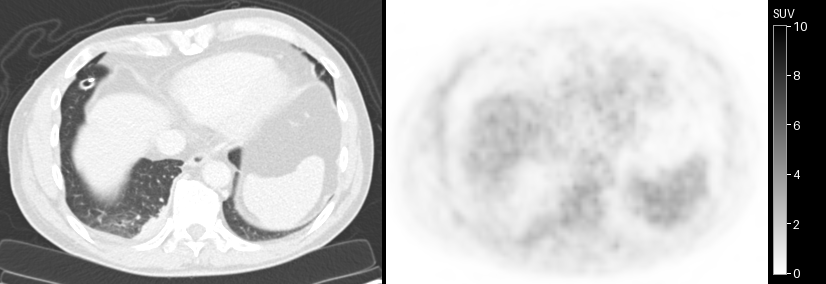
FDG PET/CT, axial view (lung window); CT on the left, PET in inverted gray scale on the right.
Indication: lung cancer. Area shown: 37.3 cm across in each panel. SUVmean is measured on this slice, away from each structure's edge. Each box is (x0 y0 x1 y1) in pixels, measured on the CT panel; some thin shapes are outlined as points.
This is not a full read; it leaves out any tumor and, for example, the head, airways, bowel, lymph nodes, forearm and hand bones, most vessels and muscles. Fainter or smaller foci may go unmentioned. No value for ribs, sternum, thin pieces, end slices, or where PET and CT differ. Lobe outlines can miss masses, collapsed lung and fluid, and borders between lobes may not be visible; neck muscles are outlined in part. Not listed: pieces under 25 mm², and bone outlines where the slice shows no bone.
Level of the lung bases and upper abdomen.
Outlined structures:
- Liver: (78 95 166 183); SUVmean 2.2
- Left lower lobe: outline 233,149 242,150 242,165 234,195 237,211 247,221 264,229 293,229 308,223 305,226 283,237 259,242 243,239 230,229 224,217 223,201 232,192 233,176 238,171 229,160; SUVmean 0.7
- Right lower lobe: (60 139 183 239); SUVmean 0.8
- Right middle lobe: (60 53 111 146); SUVmean 0.4
- Left upper lobe: outline 301,52 313,56 333,78 334,98 329,87 318,78 314,64
- Spleen: (243 156 323 226); SUVmean 2.5
- Myocardium: (218 64 289 142); SUVmean 1.4
- Right ventricle: (170 52 271 123); SUVmean 1.5
- Aorta: (203 161 231 186); SUVmean 1.6
- Inferior vena cava: (155 130 185 155); SUVmean 1.5
- Left deep back muscles: (201 246 256 265); SUVmean 0.9
- Right deep back muscles: (135 246 191 265); SUVmean 1.0
- Sternum: (180 41 204 54)
- Vertebrae (parts of two levels): (173 179 228 251) and (186 241 203 254) and (164 241 174 249); SUVmean 2.2
- Right ribs: (66 56 82 77) and (52 90 60 108) and (52 126 57 145) and (53 166 62 188) and (69 218 94 243) and outline 169,219 173,222 173,228 162,241 151,248 137,248 156,237
- Left ribs: (321 58 339 77) and (338 101 346 120) and (340 147 346 171) and (307 204 333 234) and outline 217,221 235,238 254,244 258,248 246,250 230,245 215,229